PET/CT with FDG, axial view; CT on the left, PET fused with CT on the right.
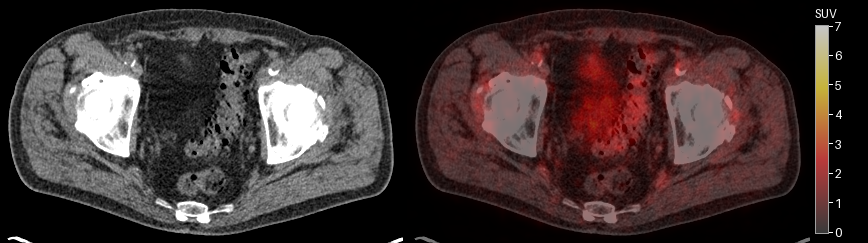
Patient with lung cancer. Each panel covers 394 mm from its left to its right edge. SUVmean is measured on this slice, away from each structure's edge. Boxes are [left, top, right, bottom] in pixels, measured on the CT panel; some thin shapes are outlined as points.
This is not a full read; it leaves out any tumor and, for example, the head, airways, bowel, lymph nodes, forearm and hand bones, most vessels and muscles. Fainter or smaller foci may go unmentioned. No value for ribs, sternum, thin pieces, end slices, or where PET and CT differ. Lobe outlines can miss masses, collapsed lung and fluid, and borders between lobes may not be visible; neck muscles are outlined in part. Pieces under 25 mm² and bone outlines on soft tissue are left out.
Pelvic level.
Structures:
- Urinary bladder: [180, 56, 188, 64]
- Left external iliac or femoral artery: [268, 59, 284, 73]
- Right external iliac or femoral artery: [122, 53, 135, 66]
- Left external iliac or femoral vein: [256, 68, 270, 84]
- Right external iliac or femoral vein: [131, 62, 143, 75]
- Left gluteus maximus: [237, 158, 373, 217]; SUVmean 0.7
- Right gluteus maximus: outline 27,131 50,150 72,156 135,185 152,199 156,209 144,212 84,187 43,177 34,169 25,150; SUVmean 0.6
- Left gluteus medius: [330, 90, 376, 163]; SUVmean 0.8
- Right gluteus medius: [22, 70, 61, 147]; SUVmean 0.7
- Left gluteus minimus: outline 345,82 353,88 346,127 326,152 308,157 333,126; SUVmean 0.8
- Right gluteus minimus: outline 56,70 61,74 59,103 76,129 86,136 86,141 71,137 48,104 48,84; SUVmean 0.8
- Left iliopsoas: [279, 53, 335, 83]; SUVmean 0.9
- Right iliopsoas: [74, 39, 129, 75]; SUVmean 0.7
- Left ilium and acetabulum: [258, 81, 326, 163]; SUVmean 0.4
- Right ilium and acetabulum: [76, 72, 139, 157]; SUVmean 0.4
- Sacrum: [174, 202, 233, 221] and [155, 199, 171, 208]; SUVmean 0.6
- Left femur: [287, 100, 313, 127]
- Right femur: [85, 91, 108, 116]